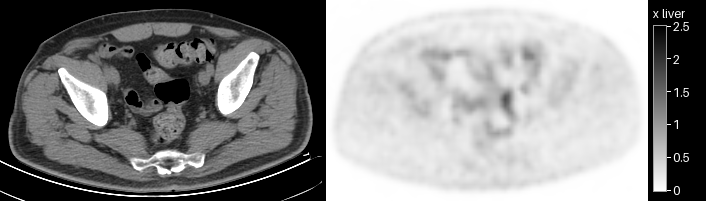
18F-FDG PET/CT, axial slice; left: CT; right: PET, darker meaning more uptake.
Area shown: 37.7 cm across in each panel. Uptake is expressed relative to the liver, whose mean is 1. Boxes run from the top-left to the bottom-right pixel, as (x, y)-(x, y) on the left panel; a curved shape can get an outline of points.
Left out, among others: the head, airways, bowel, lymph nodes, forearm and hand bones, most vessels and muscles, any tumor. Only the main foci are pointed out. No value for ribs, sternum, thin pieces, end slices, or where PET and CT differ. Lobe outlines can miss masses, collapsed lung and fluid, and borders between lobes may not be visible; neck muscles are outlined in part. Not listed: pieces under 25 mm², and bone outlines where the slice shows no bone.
The slice passes through the pelvis.
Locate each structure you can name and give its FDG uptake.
Left external iliac artery: (206, 64)-(213, 74). The right external iliac artery is at (104, 66)-(110, 75). Left external iliac vein: (198, 70)-(210, 85). Right external iliac vein at (109, 69)-(119, 84). The left gluteus maximus is at (205, 123)-(289, 171), mean uptake 0.2 times the liver's. The right gluteus maximus is at (33, 133)-(135, 178), mean uptake 0.2 times the liver's. The left gluteus medius is at (238, 65)-(292, 131), mean uptake 0.3 times the liver's. The right gluteus medius is at (24, 84)-(67, 137) and (82, 134)-(87, 138), mean uptake 0.3 times the liver's. Left gluteus minimus, outline (267, 60) (276, 64) (270, 82) (258, 101) (245, 111) (242, 107), mean uptake 0.4 times the liver's. Right gluteus minimus, outline (47, 75) (55, 78) (66, 100) (85, 119) (85, 123) (70, 119) (54, 105) (42, 82) (42, 78), mean uptake 0.4 times the liver's. The left iliopsoas is at (215, 39)-(263, 79), mean uptake 0.2 times the liver's. Right iliopsoas, (51, 57)-(105, 89), mean uptake 0.3 times the liver's. Left ilium, (217, 53)-(258, 114), mean uptake 0.5 times the liver's. Right ilium (58, 69)-(107, 125): mean uptake 0.6 times the liver's. The sacrum is at (131, 151)-(203, 174), mean uptake 0.4 times the liver's.